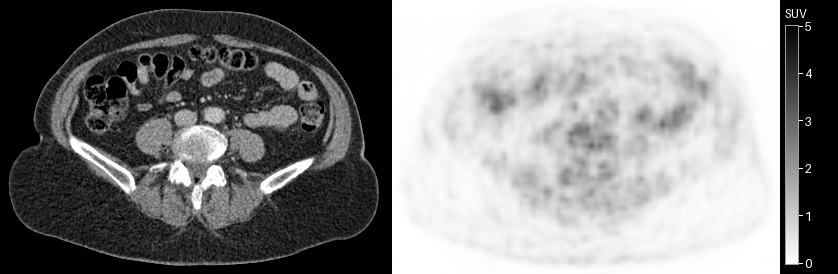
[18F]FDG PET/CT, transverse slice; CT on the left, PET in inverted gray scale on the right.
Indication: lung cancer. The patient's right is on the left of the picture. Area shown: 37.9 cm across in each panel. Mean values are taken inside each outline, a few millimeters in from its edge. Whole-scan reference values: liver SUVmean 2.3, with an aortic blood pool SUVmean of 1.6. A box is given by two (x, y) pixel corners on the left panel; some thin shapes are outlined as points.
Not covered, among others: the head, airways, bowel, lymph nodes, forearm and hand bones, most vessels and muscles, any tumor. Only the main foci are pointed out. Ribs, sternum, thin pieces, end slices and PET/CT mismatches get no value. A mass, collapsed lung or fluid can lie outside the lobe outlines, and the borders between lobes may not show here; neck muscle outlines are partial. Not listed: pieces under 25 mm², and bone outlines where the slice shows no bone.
Lower abdomen, at the iliac crests.
Outlined structures:
- Aorta: (205, 107)-(224, 123)
- Inferior vena cava: (174, 110)-(196, 126); SUVmean 1.1, below the liver
- Left deep back muscles: (205, 185)-(258, 226); SUVmean 1.0
- Right deep back muscles: (137, 178)-(190, 223); SUVmean 1.0
- Right gluteus medius: (80, 159)-(113, 184)
- Left psoas: (231, 128)-(262, 160); SUVmean 1.2
- Right psoas: (137, 119)-(171, 153); SUVmean 1.1
- Left ilium: outline (308, 158) (313, 158) (312, 163) (282, 186) (268, 193) (259, 189) (260, 184) (272, 174); SUVmean 0.7
- Right ilium: outline (69, 134) (127, 170) (136, 189) (126, 193) (102, 167) (72, 149); SUVmean 0.8
- Vertebrae (parts of two levels): (185, 125)-(227, 158) and (169, 161)-(187, 180) and (151, 164)-(167, 172) and (208, 165)-(225, 184) and (237, 170)-(245, 175) and (176, 173)-(188, 184) and (202, 173)-(218, 187) and (191, 187)-(201, 207); SUVmean 1.7